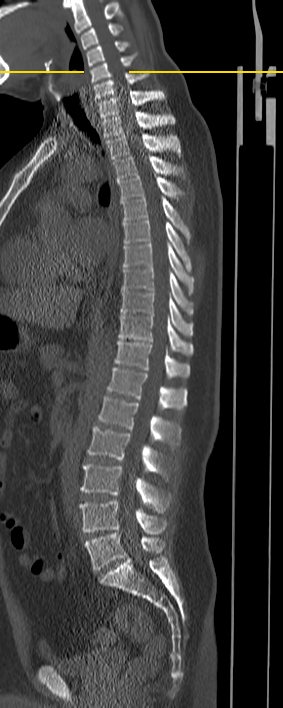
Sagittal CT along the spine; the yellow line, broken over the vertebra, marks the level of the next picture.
Level: C5.
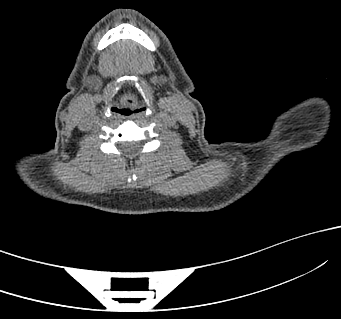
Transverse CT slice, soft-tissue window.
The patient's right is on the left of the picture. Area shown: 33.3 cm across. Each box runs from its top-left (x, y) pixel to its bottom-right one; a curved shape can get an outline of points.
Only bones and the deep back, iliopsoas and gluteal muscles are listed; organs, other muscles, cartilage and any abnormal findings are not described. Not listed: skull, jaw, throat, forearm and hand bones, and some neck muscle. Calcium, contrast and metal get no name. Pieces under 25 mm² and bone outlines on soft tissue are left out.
Anatomy:
- C5 vertebra: (101, 121) to (156, 140) and (101, 144) to (118, 153) and (144, 146) to (158, 151)
- Part of C6: (145, 140) to (158, 145)
- Left deep back muscles (part): (139, 157) to (161, 182)
- Right deep back muscles (part): (97, 161) to (120, 180)